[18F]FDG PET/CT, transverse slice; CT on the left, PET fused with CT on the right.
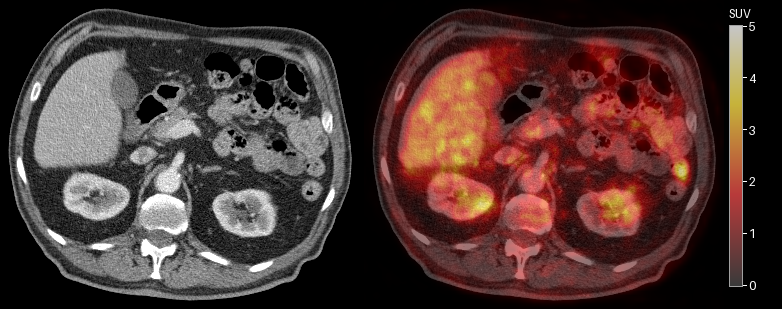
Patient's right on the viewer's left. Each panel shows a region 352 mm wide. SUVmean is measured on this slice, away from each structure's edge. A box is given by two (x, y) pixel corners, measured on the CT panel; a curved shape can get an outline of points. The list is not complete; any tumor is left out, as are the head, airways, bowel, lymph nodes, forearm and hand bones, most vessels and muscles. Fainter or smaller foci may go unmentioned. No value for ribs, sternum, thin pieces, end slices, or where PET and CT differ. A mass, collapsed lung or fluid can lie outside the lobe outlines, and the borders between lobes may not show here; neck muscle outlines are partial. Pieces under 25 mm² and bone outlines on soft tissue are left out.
Abdominal level.
[{"structure": "left adrenal gland", "location": "(200, 165)-(221, 173)"}, {"structure": "gallbladder", "location": "(111, 70)-(138, 109)", "uptake": "SUVmean 2.0"}, {"structure": "left kidney", "location": "(212, 190)-(275, 237)", "uptake": "SUVmean 1.8"}, {"structure": "right kidney", "location": "(63, 174)-(128, 220)", "uptake": "SUVmean 2.2"}, {"structure": "liver", "location": "(34, 50)-(124, 167)", "uptake": "SUVmean 2.4"}, {"structure": "pancreas", "location": "outline (177, 107) (187, 108) (196, 115) (191, 120) (183, 118) (172, 124) (165, 130) (165, 137) (155, 137) (151, 132) (152, 125) (162, 121)", "uptake": "SUVmean 1.4"}, {"structure": "stomach", "location": "(154, 81)-(185, 109)", "uptake": "SUVmean 0.3"}, {"structure": "aorta", "location": "(155, 170)-(179, 192)", "uptake": "SUVmean 1.5"}, {"structure": "inferior vena cava", "location": "(131, 145)-(154, 164)", "uptake": "SUVmean 1.7"}, {"structure": "portal and splenic vein", "location": "(165, 119)-(198, 138)", "uptake": "SUVmean 1.6"}, {"structure": "left deep back muscles", "location": "(163, 255)-(241, 286)", "uptake": "SUVmean 0.7"}, {"structure": "right deep back muscles", "location": "(74, 251)-(148, 278)", "uptake": "SUVmean 0.5"}, {"structure": "vertebrae (parts of two levels)", "location": "(143, 194)-(182, 206) and (163, 222)-(187, 234) and (142, 241)-(147, 249) and outline (149, 244) (157, 248) (170, 247) (173, 251) (171, 254) (165, 255) (159, 262) (159, 277) (156, 278) (152, 277) (154, 258) (150, 254) (143, 254) (146, 245)"}, {"structure": "right ribs", "location": "(31, 82)-(39, 100) and (17, 158)-(25, 183) and (48, 230)-(65, 244) and (92, 244)-(113, 249)"}, {"structure": "left ribs", "location": "(323, 118)-(331, 132) and (322, 190)-(333, 210) and (200, 253)-(227, 263) and (249, 262)-(271, 270)"}]
There is also increased uptake at (315, 168)-(319, 174) (peak SUV 4.3 in this picture), outside the named organs.